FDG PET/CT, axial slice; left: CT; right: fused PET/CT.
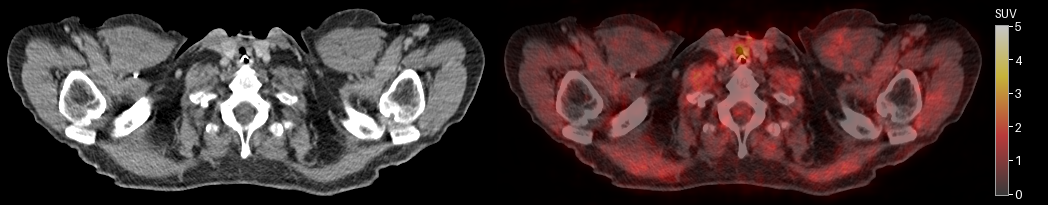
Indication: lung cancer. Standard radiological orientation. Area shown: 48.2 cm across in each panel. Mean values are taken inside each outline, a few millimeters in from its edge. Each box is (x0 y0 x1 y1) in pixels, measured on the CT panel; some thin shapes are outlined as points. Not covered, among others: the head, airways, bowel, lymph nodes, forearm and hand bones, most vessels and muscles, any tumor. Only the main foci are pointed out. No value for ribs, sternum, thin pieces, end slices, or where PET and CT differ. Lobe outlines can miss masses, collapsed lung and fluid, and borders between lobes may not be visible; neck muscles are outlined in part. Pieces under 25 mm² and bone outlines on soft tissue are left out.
Lower neck and top of the chest.
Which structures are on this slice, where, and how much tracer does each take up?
Left thyroid lobe at (256 42 267 56). Right thyroid lobe at (222 43 235 58). Left deep back muscles (252 129 280 156): SUVmean 1.1. The right deep back muscles are at (208 126 237 152), SUVmean 0.9. The left clavicle is at (345 109 385 138), SUVmean 0.3. Right clavicle, (112 99 148 135), SUVmean 0.5. The left humerus is at (380 69 423 123), SUVmean 0.4. Right humerus, (59 70 105 125), SUVmean 0.4. The left scapula is at (383 116 418 143), SUVmean 0.5. The right scapula is at (66 123 94 143), SUVmean 0.5. The vertebrae (parts of four levels) are at (239 68 249 71) and (229 71 261 96) and outline 232,95 244,98 257,95 271,105 263,124 249,134 249,153 244,157 241,156 238,131 224,122 218,107 218,103 226,102 and (206 123 217 131) and (270 123 281 134), SUVmean 0.7. Right rib: (191 92 212 106). Left rib at (278 93 296 103).